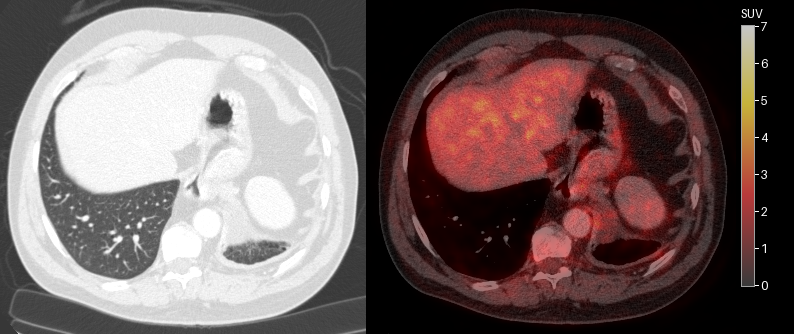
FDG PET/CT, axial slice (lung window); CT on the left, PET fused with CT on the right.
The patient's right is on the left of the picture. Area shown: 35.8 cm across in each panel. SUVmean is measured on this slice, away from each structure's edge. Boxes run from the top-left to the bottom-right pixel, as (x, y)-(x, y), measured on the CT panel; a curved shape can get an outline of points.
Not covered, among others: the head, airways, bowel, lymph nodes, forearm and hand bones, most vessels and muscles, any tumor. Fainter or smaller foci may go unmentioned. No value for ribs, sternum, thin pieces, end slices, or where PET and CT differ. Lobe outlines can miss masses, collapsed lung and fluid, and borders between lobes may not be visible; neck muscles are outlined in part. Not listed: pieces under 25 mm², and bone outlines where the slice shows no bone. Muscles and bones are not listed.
Lower chest and upper abdomen.
Anatomy and uptake:
Liver: (56, 58)-(222, 190); SUVmean 2.2
Left lower lobe: (223, 241)-(286, 264)
Right lower lobe: outline (59, 95) (62, 95) (55, 105) (52, 122) (58, 163) (79, 187) (90, 193) (108, 195) (155, 182) (179, 181) (155, 257) (148, 267) (133, 277) (113, 278) (91, 272) (78, 264) (59, 239) (47, 215) (39, 187) (39, 145) (53, 102); SUVmean 0.4, well below the liver
Right middle lobe: (61, 82)-(72, 94)
Spleen: (246, 176)-(296, 229); SUVmean 1.4, below the liver
Stomach: (198, 88)-(252, 183); SUVmean 1.0, below the liver
Aorta: (193, 208)-(220, 237); SUVmean 1.6, below the liver
Inferior vena cava: (147, 164)-(171, 180); SUVmean 1.7, below the liver